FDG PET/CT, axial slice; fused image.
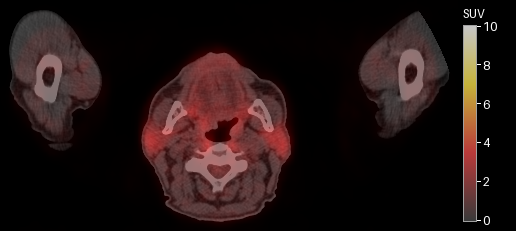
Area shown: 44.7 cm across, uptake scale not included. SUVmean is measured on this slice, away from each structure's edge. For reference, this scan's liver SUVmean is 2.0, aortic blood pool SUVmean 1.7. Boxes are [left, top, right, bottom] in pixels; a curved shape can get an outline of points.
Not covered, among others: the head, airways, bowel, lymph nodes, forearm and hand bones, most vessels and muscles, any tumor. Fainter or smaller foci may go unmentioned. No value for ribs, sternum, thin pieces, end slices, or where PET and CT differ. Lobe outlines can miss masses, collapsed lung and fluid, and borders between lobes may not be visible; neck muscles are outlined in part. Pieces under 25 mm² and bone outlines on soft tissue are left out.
Level of the upper cervical spine.
Anatomy and uptake:
Left humerus: [399, 48, 423, 100]; mean SUV 0.8
Right humerus: [35, 53, 61, 102]; mean SUV 0.7
Cervical vertebrae (parts of two levels): [212, 143, 228, 150] and outline 229,148 232,153 242,153 234,159 236,162 245,160 246,167 230,178 222,190 213,192 212,183 202,173 187,170 186,163 193,157 204,158 196,151 205,153 211,150 213,156 222,157 227,155; mean SUV 1.3
There is a focus of increased uptake at the level of the upper neck, far left of the midline (SUV up to 3.5 here), at [265, 129, 286, 153]. A focus of increased uptake lies at the level of the upper neck, right of the midline, next to the spine, at [202, 139, 210, 150]; SUV up to 3.5 here. There is a focus of increased uptake at the level of the upper neck, far right of the midline (SUV up to 3.4 here), at [145, 131, 159, 149]. Focal uptake at the level of the upper neck, right of the midline, in front of the spine, at [187, 106, 196, 116]: SUV up to 3.3 here. A focus of increased uptake lies at the level of the upper neck, right of the midline, in front of the spine, at [199, 118, 207, 129]; SUV up to 3.1 here. There is a focus of increased uptake at the level of the upper neck, left of the midline, in front of the spine (SUV up to 2.8 here), at [236, 111, 245, 129].